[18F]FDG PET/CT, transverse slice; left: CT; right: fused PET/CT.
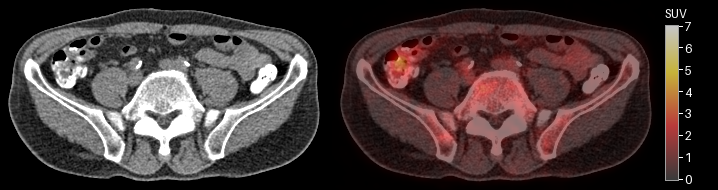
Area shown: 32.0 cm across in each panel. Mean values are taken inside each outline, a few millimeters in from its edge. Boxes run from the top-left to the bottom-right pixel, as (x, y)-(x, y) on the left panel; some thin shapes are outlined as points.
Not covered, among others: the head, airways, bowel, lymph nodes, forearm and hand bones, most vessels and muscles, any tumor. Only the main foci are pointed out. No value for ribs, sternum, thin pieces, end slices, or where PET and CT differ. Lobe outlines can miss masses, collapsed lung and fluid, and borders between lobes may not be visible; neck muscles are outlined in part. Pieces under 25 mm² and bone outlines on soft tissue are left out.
The slice passes through the pelvis.
The left iliac artery is at (178, 59)-(189, 69). Right iliac artery at (129, 57)-(140, 70). Left iliac vein: (160, 59)-(185, 73). Right iliac vein: (127, 71)-(140, 85). Left deep back muscles, (172, 137)-(205, 172), SUVmean 0.6. The right deep back muscles are at (127, 137)-(159, 172), SUVmean 0.7. Right gluteus maximus: (76, 154)-(89, 158). Left gluteus medius, outline (297, 86) (296, 102) (276, 129) (249, 146) (230, 149) (230, 137) (244, 120) (265, 110), SUVmean 0.5. Right gluteus medius outline (30, 86) (88, 123) (99, 136) (99, 149) (90, 149) (50, 127) (36, 110): SUVmean 0.5. Left psoas (196, 68)-(235, 102): SUVmean 0.7. Left iliacus at (232, 100)-(249, 107). Right psoas (92, 68)-(128, 104): SUVmean 0.7. The right iliacus is at (66, 94)-(88, 104). Left ilium, outline (295, 54) (305, 59) (305, 76) (279, 98) (236, 122) (226, 139) (223, 156) (210, 159) (204, 143) (223, 121) (226, 111) (256, 103) (276, 90) (286, 78), SUVmean 1.4. Right ilium, outline (27, 59) (37, 63) (40, 75) (56, 93) (102, 113) (111, 129) (122, 139) (123, 152) (119, 162) (104, 156) (103, 139) (82, 115) (38, 89) (27, 78) (24, 73), SUVmean 1.2. Sacrum: (107, 111)-(123, 129) and (206, 110)-(219, 126). Vertebra (123, 71)-(203, 119) and outline (178, 119) (191, 130) (172, 136) (168, 140) (168, 153) (160, 152) (161, 142) (155, 136) (138, 133) (147, 120) (152, 120) (165, 131): SUVmean 1.8.